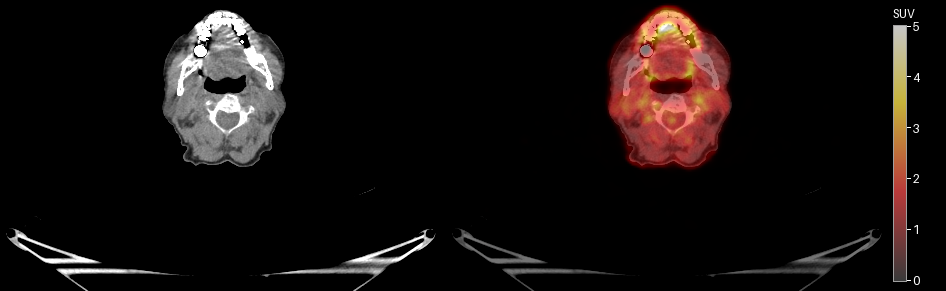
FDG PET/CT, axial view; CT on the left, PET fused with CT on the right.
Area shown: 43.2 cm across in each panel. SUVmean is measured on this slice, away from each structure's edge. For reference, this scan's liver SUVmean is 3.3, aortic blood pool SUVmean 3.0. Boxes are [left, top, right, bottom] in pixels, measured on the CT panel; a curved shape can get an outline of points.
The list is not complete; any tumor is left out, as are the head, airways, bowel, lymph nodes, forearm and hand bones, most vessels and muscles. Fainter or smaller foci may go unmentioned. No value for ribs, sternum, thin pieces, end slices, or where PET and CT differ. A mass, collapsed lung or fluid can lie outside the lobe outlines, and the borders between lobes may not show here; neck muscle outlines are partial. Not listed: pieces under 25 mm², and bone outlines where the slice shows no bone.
Level of the upper cervical spine.
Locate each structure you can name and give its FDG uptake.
| Structure | Location | Uptake |
|---|---|---|
| cervical vertebra | [209, 95, 253, 124] and [206, 101, 212, 105] | SUVmean 1.6 |
Focal uptake at the level of the upper neck, over 4 cm in front of the spine, near the midline, at [214, 24, 225, 31]: peak above SUV 5, the top of the scale.